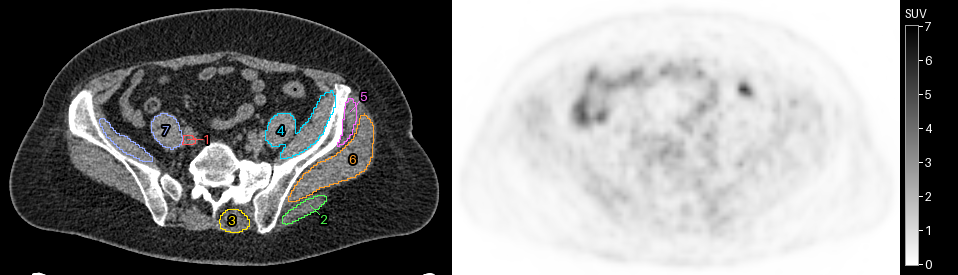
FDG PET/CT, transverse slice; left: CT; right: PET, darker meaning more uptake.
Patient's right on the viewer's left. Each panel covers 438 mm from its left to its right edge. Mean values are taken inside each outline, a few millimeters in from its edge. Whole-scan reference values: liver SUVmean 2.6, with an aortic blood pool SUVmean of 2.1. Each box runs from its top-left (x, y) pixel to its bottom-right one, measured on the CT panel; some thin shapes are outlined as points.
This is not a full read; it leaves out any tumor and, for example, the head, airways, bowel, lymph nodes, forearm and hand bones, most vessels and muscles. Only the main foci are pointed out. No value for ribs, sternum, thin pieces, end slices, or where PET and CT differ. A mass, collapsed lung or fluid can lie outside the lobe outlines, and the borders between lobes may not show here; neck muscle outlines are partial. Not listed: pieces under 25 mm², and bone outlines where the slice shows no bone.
The slice passes through the pelvis.
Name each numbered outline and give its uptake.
1: right iliac vein
2: left gluteus maximus, mean SUV 0.7
3: left paraspinal muscles, mean SUV 0.9
4: left iliopsoas muscle, mean SUV 0.8
5: left gluteus minimus, mean SUV 0.9
6: left gluteus medius, mean SUV 0.7
7: right psoas and iliacus, mean SUV 0.8
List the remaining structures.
Left iliac artery: (259, 130) to (264, 137)
Right iliac artery: (183, 127) to (192, 134)
Left iliac vein: (248, 136) to (264, 151)
Right paraspinal muscles: (173, 201) to (209, 229); mean SUV 0.9
Right gluteus medius: (66, 138) to (141, 200); mean SUV 0.7
Left iliac bone: outline (336, 85) (349, 87) (338, 141) (329, 151) (302, 168) (282, 201) (275, 224) (269, 231) (260, 232) (254, 220) (254, 198) (270, 184) (274, 165) (295, 158) (324, 134) (336, 107); mean SUV 1.2
Right iliac bone: outline (83, 88) (92, 92) (93, 114) (107, 140) (123, 155) (155, 168) (158, 173) (156, 181) (167, 205) (162, 226) (154, 221) (139, 184) (125, 164) (104, 147) (71, 131) (70, 105); mean SUV 1.3
Sacrum: (188, 140) to (270, 215) and (160, 175) to (182, 200); mean SUV 1.4
There is increased uptake outside the named organs at (127, 105) to (133, 120) and (288, 86) to (295, 92) (highest among them: SUV up to 5.5 here).